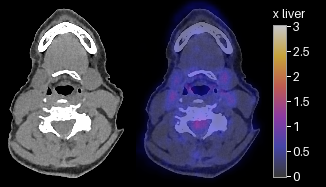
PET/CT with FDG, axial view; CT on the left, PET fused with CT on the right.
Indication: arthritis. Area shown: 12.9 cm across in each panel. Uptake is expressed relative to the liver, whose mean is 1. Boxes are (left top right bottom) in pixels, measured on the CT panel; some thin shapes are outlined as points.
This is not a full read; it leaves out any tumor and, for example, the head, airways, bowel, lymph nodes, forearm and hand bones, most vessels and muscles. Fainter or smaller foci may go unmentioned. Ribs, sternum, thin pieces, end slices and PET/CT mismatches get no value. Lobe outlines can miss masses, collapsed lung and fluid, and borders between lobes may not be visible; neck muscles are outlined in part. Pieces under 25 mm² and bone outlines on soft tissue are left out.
Level of the middle cervical spine.
Cervical vertebra, (39 103 90 134), mean uptake 0.6 times the liver's.